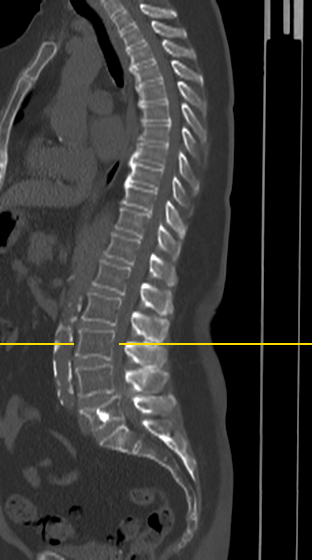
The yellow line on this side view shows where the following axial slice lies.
Level: L3.
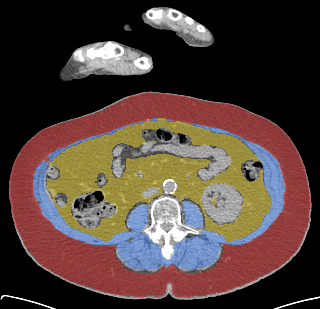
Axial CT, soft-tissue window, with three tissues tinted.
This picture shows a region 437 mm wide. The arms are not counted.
Body composition at L3:
Red: subcutaneous fat, 385 cm²
Blue: skeletal muscle, 130 cm²
Yellow: visceral fat, 226 cm²